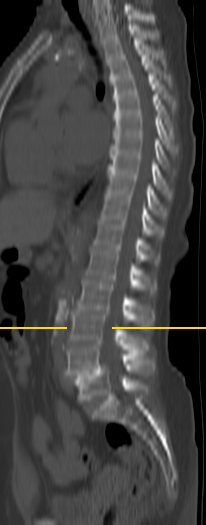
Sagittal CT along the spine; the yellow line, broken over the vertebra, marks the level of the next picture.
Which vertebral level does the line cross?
The slice is at L3.
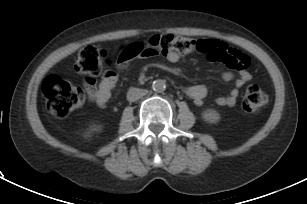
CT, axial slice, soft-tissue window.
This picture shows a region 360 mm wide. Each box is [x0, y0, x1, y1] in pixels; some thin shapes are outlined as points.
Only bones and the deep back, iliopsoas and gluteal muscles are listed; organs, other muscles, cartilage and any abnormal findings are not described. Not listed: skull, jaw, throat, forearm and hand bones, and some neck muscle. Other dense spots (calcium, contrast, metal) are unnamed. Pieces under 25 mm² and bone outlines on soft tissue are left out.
| Structure | Location |
|---|---|
| part of L2 | [154, 155, 159, 162] and [145, 138, 150, 143] |
| L3 vertebra | outline 153,97 159,97 168,103 172,126 191,137 180,134 172,140 165,134 158,136 165,125 161,122 150,122 146,126 154,136 148,134 141,142 133,135 120,139 140,125 141,105 |
| left deep back muscles | [163, 139, 207, 172] |
| right deep back muscles | [107, 142, 151, 175] |
| left psoas | [177, 102, 193, 128] |
| right psoas | [120, 107, 134, 132] |